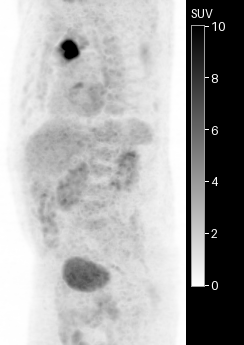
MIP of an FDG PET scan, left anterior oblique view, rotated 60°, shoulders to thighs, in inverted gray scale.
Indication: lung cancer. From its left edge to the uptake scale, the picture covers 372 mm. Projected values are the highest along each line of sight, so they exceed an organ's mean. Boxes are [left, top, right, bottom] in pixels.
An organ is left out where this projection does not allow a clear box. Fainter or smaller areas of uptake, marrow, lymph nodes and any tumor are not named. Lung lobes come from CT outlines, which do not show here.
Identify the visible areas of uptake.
Organs that stand out:
Heart: [45, 68, 108, 121]; peak SUV 5.2 in this picture
Spleen: [116, 116, 156, 149]; projected value about SUV 2.4
Liver: [22, 119, 97, 186]; projected value about SUV 2.9
Left kidney: [107, 146, 143, 198]; peak SUV 5.9 in this picture
Right kidney: [45, 155, 93, 212]; peak SUV 5.6 in this picture
Urinary bladder: [60, 257, 110, 293]; peak SUV 6.9 in this picture
Increased uptake in the right lung field, in or next to the right upper lobe covers [54, 34, 89, 65] (peak above SUV 10, the top of the scale). There is a focus of increased uptake in the chest, left of the midline (peak SUV 3.8 in this picture), at [103, 67, 110, 87].